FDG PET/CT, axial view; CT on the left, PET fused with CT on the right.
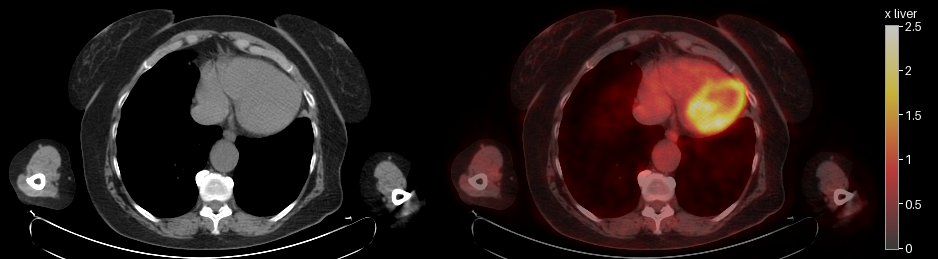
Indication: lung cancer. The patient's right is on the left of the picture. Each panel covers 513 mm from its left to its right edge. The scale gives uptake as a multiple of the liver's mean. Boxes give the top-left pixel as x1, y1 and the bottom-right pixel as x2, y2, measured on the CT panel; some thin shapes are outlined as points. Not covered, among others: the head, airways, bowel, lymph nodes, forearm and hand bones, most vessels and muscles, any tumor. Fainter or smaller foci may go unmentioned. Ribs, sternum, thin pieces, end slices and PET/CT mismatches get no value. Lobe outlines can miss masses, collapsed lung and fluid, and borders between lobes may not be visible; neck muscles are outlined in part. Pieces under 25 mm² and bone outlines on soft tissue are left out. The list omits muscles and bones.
The slice passes through the chest.
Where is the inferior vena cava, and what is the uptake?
At x1=191 y1=106 x2=218 y2=124; mean uptake 0.8 times the liver's.
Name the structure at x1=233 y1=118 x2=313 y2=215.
Left lower lobe, mean uptake 0.3 times the liver's.
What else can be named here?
Right middle lobe: x1=132 y1=52 x2=199 y2=93; mean uptake 0.2 times the liver's
Left ventricle: x1=248 y1=84 x2=295 y2=125; mean uptake 1.5 times the liver's
Right lower lobe: x1=116 y1=86 x2=220 y2=216; mean uptake 0.2 times the liver's
Right atrium: x1=202 y1=83 x2=227 y2=114; mean uptake 1.0 times the liver's
Aorta: x1=210 y1=141 x2=238 y2=172; mean uptake 0.7 times the liver's
Myocardium: outline 280,77 293,81 301,91 297,114 285,128 274,134 250,134 242,128 237,118 239,100 261,83; mean uptake 1.3 times the liver's
Right ventricle: x1=216 y1=59 x2=284 y2=100; mean uptake 0.9 times the liver's